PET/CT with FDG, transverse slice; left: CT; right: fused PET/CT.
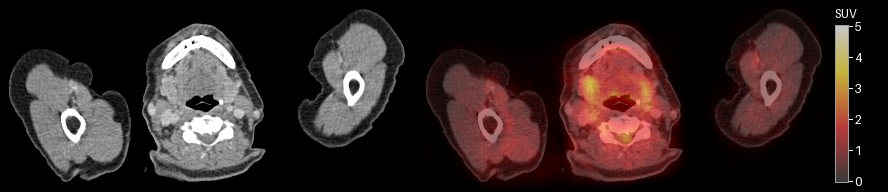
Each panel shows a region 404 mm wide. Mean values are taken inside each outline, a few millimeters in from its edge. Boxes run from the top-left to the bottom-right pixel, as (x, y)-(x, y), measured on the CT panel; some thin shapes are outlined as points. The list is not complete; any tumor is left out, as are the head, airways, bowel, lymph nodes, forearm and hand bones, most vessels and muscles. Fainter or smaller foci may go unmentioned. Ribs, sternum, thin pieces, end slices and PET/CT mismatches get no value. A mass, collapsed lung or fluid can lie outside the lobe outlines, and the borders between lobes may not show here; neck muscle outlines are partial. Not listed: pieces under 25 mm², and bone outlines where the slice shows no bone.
Level of the middle cervical spine.
| Structure | Location | Uptake |
|---|---|---|
| left humerus | (344, 70)-(363, 105) | SUVmean about 0.6 |
| right humerus | (61, 108)-(84, 142) | SUVmean about 0.8 |
| cervical vertebrae (parts of two levels) | (183, 115)-(222, 133) and (211, 121)-(233, 145) and (185, 131)-(195, 137) and (183, 134)-(198, 142) | SUVmean about 1.7 |